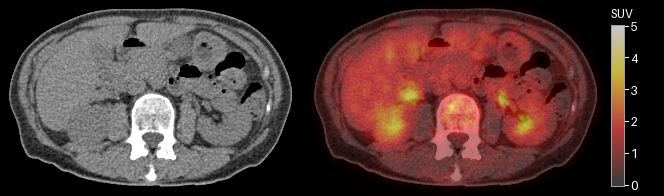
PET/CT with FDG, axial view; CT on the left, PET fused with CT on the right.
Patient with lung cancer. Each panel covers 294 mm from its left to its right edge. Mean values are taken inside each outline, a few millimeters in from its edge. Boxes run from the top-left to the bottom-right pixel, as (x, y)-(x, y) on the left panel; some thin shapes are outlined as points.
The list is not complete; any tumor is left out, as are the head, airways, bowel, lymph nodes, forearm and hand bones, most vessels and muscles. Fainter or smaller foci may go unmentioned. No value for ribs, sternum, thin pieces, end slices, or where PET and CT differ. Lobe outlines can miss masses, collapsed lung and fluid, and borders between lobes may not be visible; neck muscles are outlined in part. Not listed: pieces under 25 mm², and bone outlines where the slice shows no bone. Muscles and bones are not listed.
Abdomen.
Gallbladder at (96, 47)-(110, 66). Left kidney (198, 99)-(249, 144): SUVmean about 1.9. Right kidney (68, 107)-(103, 135): SUVmean about 3.0. Liver (36, 24)-(129, 130) and (136, 22)-(194, 44): SUVmean about 1.7. Pancreas, (118, 54)-(155, 73), SUVmean about 1.4. The stomach is at (151, 33)-(226, 67), SUVmean about 1.3. Aorta, (148, 71)-(166, 87), SUVmean about 1.7. Inferior vena cava, (127, 78)-(144, 93), SUVmean about 1.5.